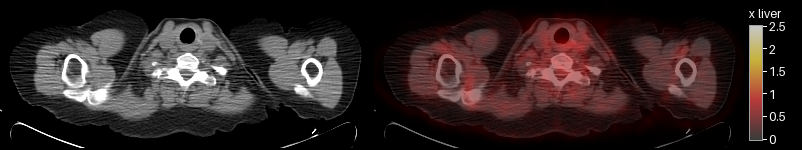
PET/CT with FDG, transverse slice; CT on the left, PET fused with CT on the right.
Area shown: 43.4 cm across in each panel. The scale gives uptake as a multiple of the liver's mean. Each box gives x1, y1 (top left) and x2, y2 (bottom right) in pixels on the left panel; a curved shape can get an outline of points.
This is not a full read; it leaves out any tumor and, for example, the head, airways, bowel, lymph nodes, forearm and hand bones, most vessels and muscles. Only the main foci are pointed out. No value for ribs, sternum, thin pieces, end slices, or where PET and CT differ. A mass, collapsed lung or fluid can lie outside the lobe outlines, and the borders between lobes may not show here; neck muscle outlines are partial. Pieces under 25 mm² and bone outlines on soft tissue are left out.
Lower neck and top of the chest.
| Structure | Location | Uptake |
|---|---|---|
| left deep back muscles | x1=188 y1=85 x2=210 y2=104 | mean uptake 0.5 times the liver's |
| right deep back muscles | x1=158 y1=82 x2=177 y2=102 | mean uptake 0.4 times the liver's |
| right clavicle | x1=88 y1=89 x2=106 y2=103 | - |
| left humerus | x1=302 y1=58 x2=321 y2=85 | mean uptake 0.2 times the liver's |
| right humerus | x1=63 y1=54 x2=87 y2=88 | mean uptake 0.3 times the liver's |
| left scapula | x1=297 y1=86 x2=306 y2=93 | - |
| right scapula | x1=65 y1=84 x2=90 y2=100 | - |
| vertebrae (parts of two levels) | x1=177 y1=53 x2=198 y2=69 and x1=158 y1=66 x2=188 y2=85 and x1=193 y1=72 x2=215 y2=85 and x1=187 y1=78 x2=197 y2=85 | - |
| right rib | x1=153 y1=69 x2=159 y2=74 | - |
| left rib | x1=204 y1=62 x2=225 y2=74 | - |